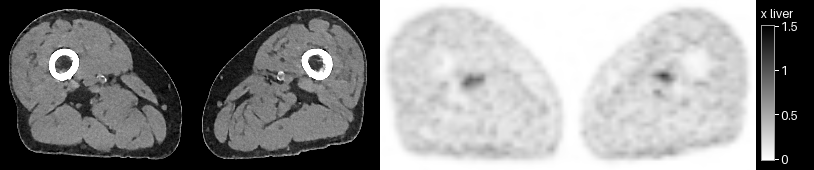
FDG PET/CT, axial view; left: CT; right: PET, darker meaning more uptake.
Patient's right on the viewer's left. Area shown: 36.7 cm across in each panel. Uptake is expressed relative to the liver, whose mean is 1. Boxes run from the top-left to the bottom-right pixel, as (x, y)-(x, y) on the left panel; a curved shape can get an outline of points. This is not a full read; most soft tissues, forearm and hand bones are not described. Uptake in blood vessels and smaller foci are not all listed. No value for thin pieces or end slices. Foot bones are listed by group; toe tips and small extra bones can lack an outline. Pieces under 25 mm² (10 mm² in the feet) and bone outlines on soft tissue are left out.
Thigh level.
[{"structure": "left femur", "location": "(301, 48)-(332, 79)", "uptake": "mean uptake 0.1 times the liver's"}, {"structure": "right femur", "location": "(48, 48)-(79, 79)", "uptake": "mean uptake 0.1 times the liver's"}]